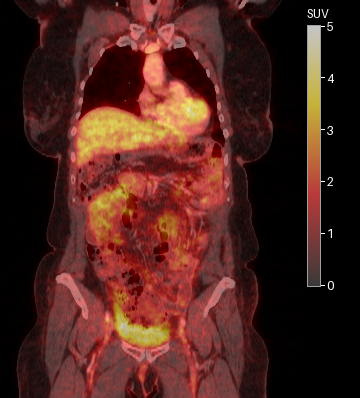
FDG PET/CT, coronal reformat; PET fused with CT.
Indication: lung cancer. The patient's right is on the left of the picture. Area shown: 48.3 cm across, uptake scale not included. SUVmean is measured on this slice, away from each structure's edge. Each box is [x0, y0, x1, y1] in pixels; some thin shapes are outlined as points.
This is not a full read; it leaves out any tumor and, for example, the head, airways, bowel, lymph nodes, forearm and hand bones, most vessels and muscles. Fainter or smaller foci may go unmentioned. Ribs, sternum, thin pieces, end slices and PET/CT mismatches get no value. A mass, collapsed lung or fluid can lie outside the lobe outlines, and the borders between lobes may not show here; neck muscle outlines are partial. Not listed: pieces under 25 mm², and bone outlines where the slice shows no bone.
The plane lies in the front part of the trunk.
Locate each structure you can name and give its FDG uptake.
Anatomy and uptake:
Bladder: [118, 325, 167, 346]; SUV up to 5.0 here
Gallbladder: [93, 154, 112, 162]; mean SUV 1.4
Liver: [75, 107, 185, 166]; mean SUV 3.0
Lower lobe of the left lung: [217, 137, 223, 144]
Middle lobe of the right lung: [81, 83, 141, 115]; mean SUV 0.7
Upper lobe of the left lung: [163, 49, 215, 112] and [212, 116, 222, 140]; mean SUV 0.6
Upper lobe of the right lung: [86, 47, 144, 85]; mean SUV 0.6
Pancreas: [164, 154, 168, 157]
Stomach with its contents: [169, 139, 212, 162] and [120, 150, 158, 162]; mean SUV 1.4
Left lobe of the thyroid: [149, 0, 159, 14]
Right lobe of the thyroid: [142, 0, 148, 14]
Heart muscle: [185, 99, 210, 129]; mean SUV 3.3
Right atrium: [136, 88, 152, 115]; mean SUV 1.9
Left ventricle: [197, 111, 204, 121]
Right ventricle: [150, 83, 201, 136]; mean SUV 2.6
Aorta: [143, 54, 163, 85]; mean SUV 2.2
Left external iliac or femoral artery: [180, 317, 184, 326]
Right external iliac or femoral artery: [105, 312, 108, 320]
Left external iliac or femoral vein: [177, 325, 184, 344]
Right external iliac or femoral vein: [103, 319, 112, 343]
Left gluteus medius: [228, 308, 231, 313]
Right gluteus medius: [54, 298, 61, 313]
Left gluteus minimus: [216, 291, 228, 318]; mean SUV 0.8
Right gluteus minimus: [62, 285, 74, 314]; mean SUV 0.9
Left iliopsoas muscle: [187, 283, 217, 356]; mean SUV 1.1
Right iliopsoas muscle: [76, 285, 102, 354]; mean SUV 1.1
Left iliac bone: outline 224,276 233,280 233,286 224,288 221,291 217,301 208,308 204,316 204,308 213,296 216,285; mean SUV 1.1
Left pubis: [146, 344, 168, 361]; mean SUV 1.3
Right iliac bone: outline 62,272 69,274 74,282 86,306 86,318 82,314 82,308 75,301 71,289 63,282 56,281 56,276; mean SUV 1.2
Right pubis: [122, 342, 143, 361]; mean SUV 1.3
Left clavicle: [158, 23, 173, 42]; mean SUV 1.4
Right clavicle: [130, 23, 143, 40]; mean SUV 1.2
Sternum: [141, 38, 160, 50]
Right ribs: [117, 38, 127, 46] and [100, 49, 104, 55] and [89, 68, 91, 74] and [81, 81, 84, 89] and [78, 98, 82, 104] and [75, 113, 79, 119] and [72, 128, 75, 136] and [71, 154, 74, 160] and [71, 176, 74, 181]
Left ribs: [174, 38, 184, 48] and [194, 53, 196, 59] and [205, 69, 208, 76] and [215, 86, 217, 93] and [216, 103, 219, 110] and [218, 115, 222, 121] and [223, 130, 227, 138] and [224, 154, 227, 164] and [225, 178, 228, 187]
On PET there is increased uptake at [120, 323, 125, 328], in or next to the bladder (peak above the display maximum of SUV 5).